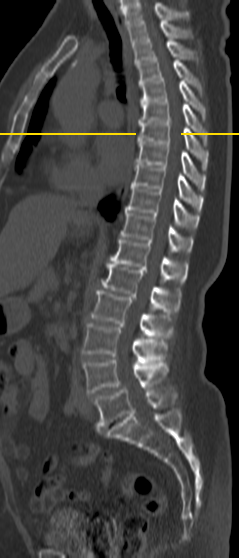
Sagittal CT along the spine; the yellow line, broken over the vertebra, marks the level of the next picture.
The slice is at T7.
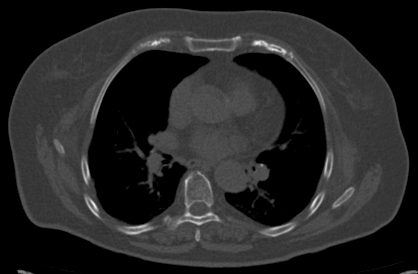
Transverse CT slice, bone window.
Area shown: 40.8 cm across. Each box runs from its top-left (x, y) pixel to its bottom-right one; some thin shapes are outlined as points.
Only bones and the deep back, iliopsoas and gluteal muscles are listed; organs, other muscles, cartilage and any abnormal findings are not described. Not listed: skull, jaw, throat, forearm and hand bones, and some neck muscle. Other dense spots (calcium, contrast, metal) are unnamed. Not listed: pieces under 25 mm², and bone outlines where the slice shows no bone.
[{"structure": "part of T6", "location": "(196, 228) to (199, 241)"}, {"structure": "T7 vertebra", "location": "outline (191, 172) (199, 172) (207, 178) (213, 202) (210, 207) (202, 201) (193, 202) (190, 213) (199, 217) (210, 211) (224, 222) (194, 224) (185, 221) (170, 230) (170, 218) (185, 211) (185, 180)"}, {"structure": "left 4th rib", "location": "outline (291, 52) (318, 88) (326, 111) (323, 111) (319, 98) (307, 78) (300, 73) (292, 62) (286, 59)"}, {"structure": "left 5th rib", "location": "(323, 152) to (332, 180)"}, {"structure": "left 6th rib", "location": "(307, 192) to (324, 217)"}, {"structure": "left 7th rib", "location": "(259, 223) to (295, 236)"}, {"structure": "right 4th rib", "location": "outline (126, 58) (125, 64) (116, 72) (105, 88) (91, 127) (91, 115) (93, 114) (94, 105) (105, 81)"}, {"structure": "right 5th rib", "location": "(82, 157) to (88, 185)"}, {"structure": "right 6th rib", "location": "(85, 195) to (101, 219)"}, {"structure": "right 7th rib", "location": "(119, 223) to (156, 233) and (163, 217) to (170, 222)"}, {"structure": "sternum", "location": "(190, 38) to (235, 51)"}, {"structure": "left scapula", "location": "(333, 187) to (353, 207)"}, {"structure": "right scapula", "location": "(55, 141) to (62, 152)"}, {"structure": "left deep back muscles", "location": "(203, 225) to (244, 241)"}, {"structure": "right deep back muscles", "location": "(156, 225) to (193, 244)"}]